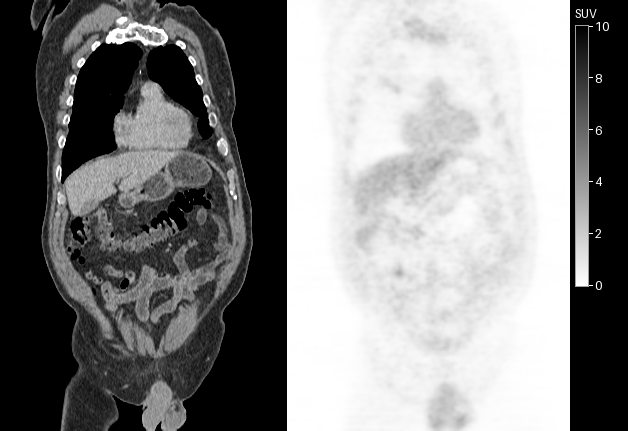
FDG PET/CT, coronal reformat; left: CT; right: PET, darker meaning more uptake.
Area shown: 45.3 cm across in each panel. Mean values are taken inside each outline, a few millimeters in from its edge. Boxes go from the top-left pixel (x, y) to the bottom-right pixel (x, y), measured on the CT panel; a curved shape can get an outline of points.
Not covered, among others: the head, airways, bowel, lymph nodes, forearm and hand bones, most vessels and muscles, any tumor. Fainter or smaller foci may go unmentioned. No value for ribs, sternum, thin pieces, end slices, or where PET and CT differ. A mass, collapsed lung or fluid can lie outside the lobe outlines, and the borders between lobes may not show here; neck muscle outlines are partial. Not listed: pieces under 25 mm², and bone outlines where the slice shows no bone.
The plane lies in the front part of the trunk.
The gallbladder is at (79, 199) to (98, 215), mean SUV 1.8. The liver is at (66, 150) to (178, 215), mean SUV 2.5. Lower lobe of the right lung (61, 127) to (115, 181): mean SUV 0.2. Middle lobe of the right lung (69, 99) to (121, 132): mean SUV 0.3. Upper lobe of the left lung, (146, 45) to (208, 123), mean SUV 0.4. The upper lobe of the right lung is at (73, 43) to (141, 100), mean SUV 0.6. Stomach with its contents (118, 154) to (211, 207): mean SUV 1.0. Heart muscle, (165, 107) to (192, 140), mean SUV 1.9. Right atrium (112, 111) to (134, 145): mean SUV 1.7. The right ventricle is at (130, 88) to (187, 149), mean SUV 1.8. The pulmonary artery is at (143, 82) to (156, 87). The right clavicle is at (118, 17) to (125, 25). The sternum is at (123, 22) to (160, 44). Right ribs at (106, 30) to (115, 42) and (92, 41) to (98, 50) and (77, 58) to (84, 66) and (70, 75) to (75, 83) and (67, 96) to (72, 106) and (63, 116) to (69, 123) and (59, 137) to (65, 147) and (57, 167) to (60, 179) and (57, 193) to (58, 200). Left ribs: (163, 32) to (166, 40) and (176, 41) to (184, 48) and (188, 56) to (194, 65) and (195, 75) to (202, 83) and (203, 96) to (209, 106) and (209, 114) to (215, 125) and (217, 139) to (226, 155).